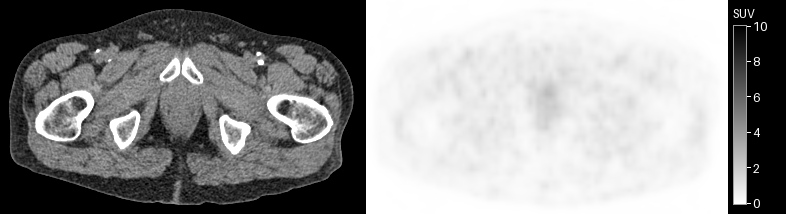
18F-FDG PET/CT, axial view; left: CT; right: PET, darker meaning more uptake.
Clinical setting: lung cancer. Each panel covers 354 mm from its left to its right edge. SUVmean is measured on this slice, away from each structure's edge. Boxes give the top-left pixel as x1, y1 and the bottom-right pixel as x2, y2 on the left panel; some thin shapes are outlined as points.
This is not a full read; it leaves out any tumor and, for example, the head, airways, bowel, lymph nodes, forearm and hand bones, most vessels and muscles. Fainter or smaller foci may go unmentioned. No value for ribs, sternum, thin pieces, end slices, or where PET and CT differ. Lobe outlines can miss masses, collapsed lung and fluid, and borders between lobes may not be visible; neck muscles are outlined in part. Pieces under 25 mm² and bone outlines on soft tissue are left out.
Pelvic level.
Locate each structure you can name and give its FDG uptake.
The left gluteus maximus is at x1=193 y1=146 x2=326 y2=184, SUVmean 0.5. Right gluteus maximus x1=35 y1=140 x2=166 y2=176: SUVmean 0.6. Left iliopsoas x1=269 y1=63 x2=300 y2=88: SUVmean 1.0. Right iliopsoas, x1=65 y1=65 x2=94 y2=87, SUVmean 1.0. The left ischium is at x1=219 y1=116 x2=250 y2=153, SUVmean 0.9. Left pubic body, x1=182 y1=56 x2=202 y2=86, SUVmean 1.0. The right ischium is at x1=110 y1=111 x2=139 y2=148, SUVmean 0.9. Right pubic body x1=159 y1=59 x2=179 y2=82: SUVmean 1.0. The left femur is at x1=267 y1=94 x2=332 y2=142, SUVmean 0.4. Right femur, x1=36 y1=90 x2=93 y2=140, SUVmean 0.4.